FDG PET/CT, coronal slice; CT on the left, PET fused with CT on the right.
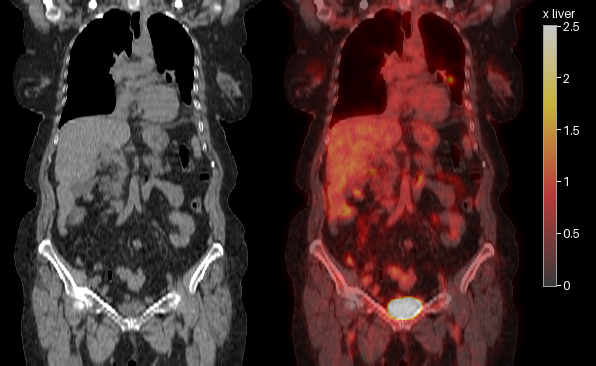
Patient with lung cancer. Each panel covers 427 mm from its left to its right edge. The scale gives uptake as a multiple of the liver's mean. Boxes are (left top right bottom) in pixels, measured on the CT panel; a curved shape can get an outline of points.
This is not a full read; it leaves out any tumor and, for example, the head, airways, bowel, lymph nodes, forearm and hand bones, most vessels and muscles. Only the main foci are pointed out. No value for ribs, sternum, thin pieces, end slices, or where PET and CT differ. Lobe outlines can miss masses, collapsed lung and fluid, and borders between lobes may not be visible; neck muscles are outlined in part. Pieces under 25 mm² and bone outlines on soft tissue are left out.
The plane lies in the middle of the trunk.
Anatomy and uptake:
Urinary bladder: (119 303 144 315); peak over 2.5 x liver, where the scale ends
Gallbladder: (71 178 95 196); mean uptake 0.8 times the liver's
Liver: (55 116 130 224) and (143 125 149 127); mean uptake on this slice 1.0 times the whole liver's mean
Right lower lobe: (59 91 115 124); mean uptake 0.3 times the liver's
Right middle lobe: (67 66 113 96); mean uptake 0.2 times the liver's
Left upper lobe: (148 16 193 102) and (167 72 171 80); mean uptake 0.2 times the liver's away from the focus
Right upper lobe: (69 9 128 68); mean uptake 0.2 times the liver's
Pancreas: (105 166 127 196) and (146 156 168 174); mean uptake 0.6 times the liver's
Spleen: (191 135 201 155)
Stomach: (142 125 168 152); mean uptake 0.8 times the liver's
Myocardium: outline 156,84 167,84 168,88 172,88 179,103 176,118 173,121 165,121 164,124 161,124 160,121 148,121 141,112 142,106 145,113 148,113 149,116 157,116 158,119 164,119 165,116 171,115 173,108 172,97 166,90 158,90
Left atrium: (126 78 152 105)
Right atrium: (116 88 130 108); mean uptake 0.8 times the liver's
Left ventricle: (143 88 172 118); mean uptake 0.7 times the liver's
Aorta: (129 175 138 202) and (133 41 152 55); mean uptake 0.8 times the liver's
Left external iliac artery: (167 275 171 284)
Left common iliac artery: (136 203 140 212)
Right common iliac artery: (117 200 132 224)
Right external iliac artery: (90 275 94 281)
Left external iliac or femoral vein: (167 282 172 293)
Right external iliac vein: (91 278 97 290)
Inferior vena cava: (112 103 128 121); mean uptake 0.7 times the liver's
Portal and splenic vein: (100 147 125 165) and (143 156 148 165); mean uptake 0.8 times the liver's
Pulmonary artery: (118 59 152 74); mean uptake 0.8 times the liver's
Left gluteus medius: (213 263 221 287)
Right gluteus medius: (38 269 49 290); mean uptake 0.4 times the liver's
Left gluteus minimus: (201 266 215 296); mean uptake 0.3 times the liver's
Right gluteus minimus: (47 260 60 299); mean uptake 0.4 times the liver's
Left iliopsoas: outline 204,253 206,253 204,262 198,266 188,282 187,290 190,302 196,303 199,310 199,318 195,324 191,324 189,327 184,318 187,303 184,302 181,294 176,290 175,282 190,266 197,263 200,257 204,256; mean uptake 0.3 times the liver's
Right iliopsoas: outline 59,257 65,263 69,263 70,266 74,266 75,269 79,269 80,272 84,272 87,275 88,287 78,287 76,282 73,281 72,275 60,262 and (65 313 79 327); mean uptake 0.4 times the liver's
Left acetabulum and pubic bone: outline 174,291 175,294 179,294 175,309 166,309 165,312 153,312 149,318 141,322 137,331 135,331 134,327 131,327 131,319 140,319 146,310 155,306 158,300 166,297 167,294 173,294; mean uptake 0.7 times the liver's
Left ilium: outline 213,244 220,244 222,256 216,256 215,259 208,263 200,281 197,282 195,290 190,293 191,278 194,277 195,272 208,256; mean uptake 0.6 times the liver's
Right ilium, acetabulum and pubic bone: outline 47,238 55,256 66,271 69,272 76,287 88,288 103,303 107,303 107,306 111,307 118,316 121,316 122,319 127,319 130,327 125,327 124,331 122,331 118,322 114,321 107,312 92,312 91,309 87,309 84,306 81,299 73,296 72,293 67,293 64,282 51,260 47,256 42,256 42,253 39,252 39,244 42,241 46,241; mean uptake 0.7 times the liver's
Left clavicle: (175 0 181 8)
Right clavicle: (89 0 95 8)
Right femur: (73 300 84 309)
Left humerus: (215 6 219 12)
Right humerus: (43 0 60 21)
Vertebra: (128 0 138 8)
Right ribs: (97 13 102 18) and (79 28 83 30) and (63 84 66 93) and (54 135 56 143)
Left ribs: (166 13 173 18) and (183 25 188 30) and (195 56 198 65) and (194 72 197 77) and (194 84 197 93) and (194 100 199 108) and (199 122 202 130) and (202 144 206 149) and (211 163 214 168)
There is a focus of increased uptake at the edge of the left upper lobe (peak uptake 1.7 times the liver's mean), at (177 78 181 80).